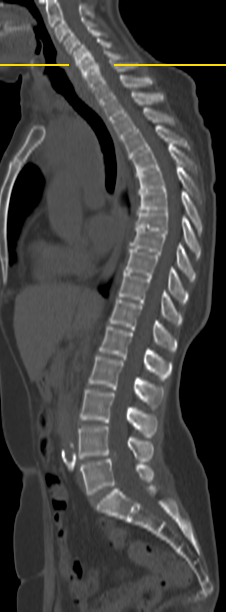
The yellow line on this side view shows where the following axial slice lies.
The line runs through the body of C6.
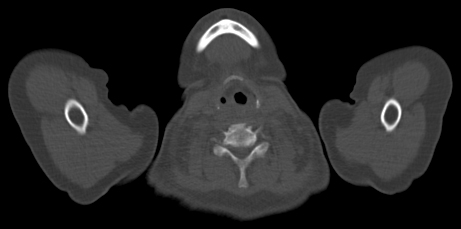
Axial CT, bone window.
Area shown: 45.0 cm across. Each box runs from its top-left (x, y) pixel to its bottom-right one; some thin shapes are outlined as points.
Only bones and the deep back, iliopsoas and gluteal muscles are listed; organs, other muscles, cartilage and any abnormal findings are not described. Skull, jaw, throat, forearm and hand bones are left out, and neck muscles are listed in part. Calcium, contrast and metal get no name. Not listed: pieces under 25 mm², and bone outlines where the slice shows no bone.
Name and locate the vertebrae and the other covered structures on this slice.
| Structure | Location |
|---|---|
| part of C5 | (233, 123) to (244, 125) |
| C6 vertebra | (222, 126) to (260, 145) |
| part of C7 | outline (264, 141) (267, 143) (266, 151) (247, 163) (244, 168) (246, 187) (239, 187) (241, 169) (238, 163) (229, 154) (218, 153) (213, 149) (215, 146) (221, 146) (243, 160) |
| left humerus | (381, 97) to (401, 131) |
| right humerus | (64, 97) to (88, 134) |
| left deep back muscles (part) | (250, 161) to (274, 187) |
| right deep back muscles (part) | (205, 158) to (234, 183) |